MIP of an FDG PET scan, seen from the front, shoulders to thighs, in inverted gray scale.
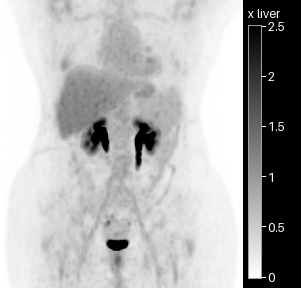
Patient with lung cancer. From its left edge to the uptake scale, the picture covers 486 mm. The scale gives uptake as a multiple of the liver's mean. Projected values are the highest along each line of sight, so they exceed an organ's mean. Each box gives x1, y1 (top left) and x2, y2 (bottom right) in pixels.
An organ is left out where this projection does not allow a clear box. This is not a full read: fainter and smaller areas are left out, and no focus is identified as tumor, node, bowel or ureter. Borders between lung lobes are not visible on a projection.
Organs that stand out:
- Liver: x1=55 y1=69 x2=141 y2=143; projected value about 1.1 x the liver's mean
- Spleen: x1=133 y1=87 x2=182 y2=135; projected value about 0.7 x the liver's mean
- Right kidney: x1=77 y1=114 x2=109 y2=160; peak above 2.5 times the liver's mean, the top of the scale
- Left kidney: x1=130 y1=117 x2=162 y2=160; peak above 2.5 times the liver's mean, the top of the scale
- Urinary bladder: x1=100 y1=232 x2=130 y2=250; peak above 2.5 times the liver's mean, the top of the scale